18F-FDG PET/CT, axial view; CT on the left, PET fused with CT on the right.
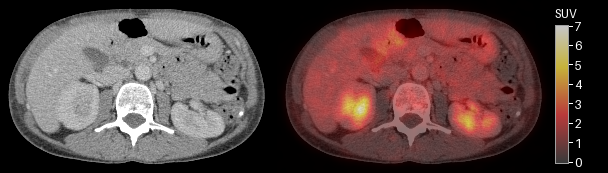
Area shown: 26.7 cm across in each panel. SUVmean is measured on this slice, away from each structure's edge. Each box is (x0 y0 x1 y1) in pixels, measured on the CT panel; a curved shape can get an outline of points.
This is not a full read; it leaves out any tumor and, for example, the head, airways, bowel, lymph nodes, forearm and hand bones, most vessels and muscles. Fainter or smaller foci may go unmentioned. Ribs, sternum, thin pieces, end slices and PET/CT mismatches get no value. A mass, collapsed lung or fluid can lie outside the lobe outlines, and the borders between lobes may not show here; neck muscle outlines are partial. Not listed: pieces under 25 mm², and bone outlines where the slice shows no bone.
The slice passes through the abdomen.
The gallbladder is at (85 47 102 61). Left kidney, (171 102 224 137), mean SUV 2.8, above the liver. The right kidney is at (58 82 99 129), mean SUV 3.8, well above the liver. Liver, (26 21 117 132) and (145 19 207 41), mean SUV 1.7. The pancreas is at (117 38 162 61), mean SUV 1.9, similar to the liver. Stomach with its contents (181 33 222 61): mean SUV 2.1, above the liver. Aorta: (135 65 151 80). The IVC is at (101 64 130 83), mean SUV 1.4, below the liver. Left paraspinal muscles (137 133 197 160): mean SUV 0.6. Right paraspinal muscles, (69 133 128 158), mean SUV 0.6. Left psoas muscle, (157 92 168 120), mean SUV 0.5. The right psoas muscle is at (100 92 113 120), mean SUV 0.6. Vertebra, outline 131,82 148,88 153,102 151,118 173,132 149,127 148,131 138,134 132,144 131,135 121,131 119,126 106,126 95,131 95,128 117,120 115,102 118,92, mean SUV 1.9.
Increased uptake in or close to the left kidney lies at (185 116 195 127); SUV up to 4.9 here. Increased uptake in or close to the right kidney lies at (68 98 90 118); SUV up to 6.5 here.